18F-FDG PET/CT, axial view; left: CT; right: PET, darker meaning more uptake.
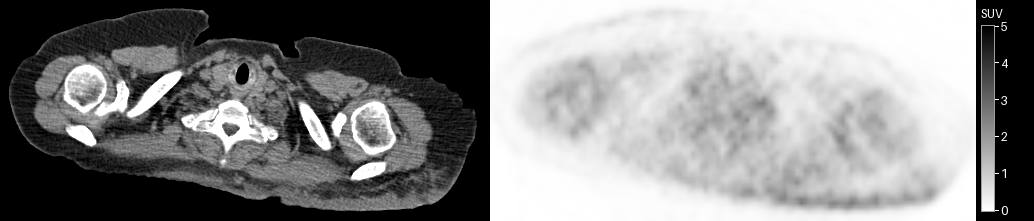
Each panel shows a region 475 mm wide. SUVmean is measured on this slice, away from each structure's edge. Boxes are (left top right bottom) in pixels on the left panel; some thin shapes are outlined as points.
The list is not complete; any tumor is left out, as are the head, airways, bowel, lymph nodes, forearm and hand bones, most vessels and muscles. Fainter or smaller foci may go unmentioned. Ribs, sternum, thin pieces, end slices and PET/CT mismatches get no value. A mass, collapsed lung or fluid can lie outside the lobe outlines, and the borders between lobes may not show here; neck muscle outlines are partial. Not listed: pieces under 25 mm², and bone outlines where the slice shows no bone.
Level of the thoracic inlet.
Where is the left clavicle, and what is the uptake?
Outline 300,100 316,116 330,142 329,148 323,148 311,135 299,109; SUVmean 0.9.
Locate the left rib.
At (253 118 277 139).
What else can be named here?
Right clavicle: outline 176,70 181,70 182,75 158,99 137,114 127,114 158,80; SUVmean 0.7
Left scapula: outline 339,114 345,117 340,136 344,140 352,138 360,150 351,150 337,141 331,143 329,139 332,137 332,122 and (351 163 384 179); SUVmean 1.1
Left thyroid lobe: (249 71 267 96)
Right rib: (183 110 213 127)
Left humerus: (351 102 394 154); SUVmean 1.3
Right deep back muscles: (192 134 220 159); SUVmean 1.3
Left deep back muscles: (230 140 260 167); SUVmean 1.4
Right humerus: (64 65 106 113); SUVmean 1.4
Right scapula: (90 83 128 116) and (68 126 95 146); SUVmean 1.2
Right thyroid lobe: (213 65 227 84)
Vertebrae (parts of two levels): (220 100 246 111) and outline 219,113 235,120 245,117 252,129 264,133 266,140 238,139 227,150 219,135 193,129 198,122 213,121; SUVmean 1.7